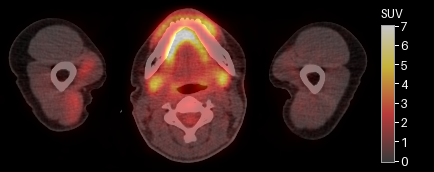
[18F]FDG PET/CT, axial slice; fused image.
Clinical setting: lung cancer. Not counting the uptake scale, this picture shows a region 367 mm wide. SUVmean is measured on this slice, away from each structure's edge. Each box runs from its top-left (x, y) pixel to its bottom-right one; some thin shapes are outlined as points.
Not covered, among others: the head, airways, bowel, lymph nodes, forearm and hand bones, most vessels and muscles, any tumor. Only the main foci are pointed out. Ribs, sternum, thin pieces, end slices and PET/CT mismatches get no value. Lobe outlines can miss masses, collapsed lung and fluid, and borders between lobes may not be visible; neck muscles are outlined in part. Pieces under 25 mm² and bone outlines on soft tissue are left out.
Level of the middle cervical spine.
[{"structure": "left humerus", "location": "(300, 64) to (324, 92)", "uptake": "SUVmean 0.6"}, {"structure": "right humerus", "location": "(51, 60) to (75, 90)", "uptake": "SUVmean 0.6"}, {"structure": "cervical vertebra", "location": "(162, 97) to (212, 142)", "uptake": "SUVmean 2.1"}]
An area of increased uptake lies at the level of the middle of the neck, over 4 cm in front of the spine, near the midline, covering (147, 13) to (229, 95); peak above SUV 7, the top of the scale.